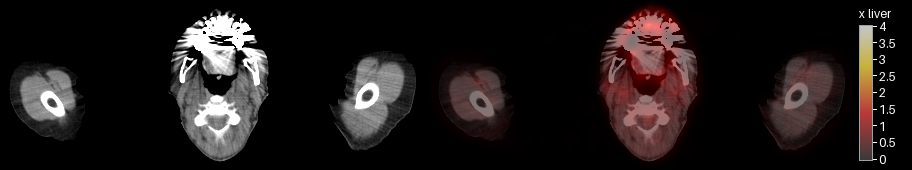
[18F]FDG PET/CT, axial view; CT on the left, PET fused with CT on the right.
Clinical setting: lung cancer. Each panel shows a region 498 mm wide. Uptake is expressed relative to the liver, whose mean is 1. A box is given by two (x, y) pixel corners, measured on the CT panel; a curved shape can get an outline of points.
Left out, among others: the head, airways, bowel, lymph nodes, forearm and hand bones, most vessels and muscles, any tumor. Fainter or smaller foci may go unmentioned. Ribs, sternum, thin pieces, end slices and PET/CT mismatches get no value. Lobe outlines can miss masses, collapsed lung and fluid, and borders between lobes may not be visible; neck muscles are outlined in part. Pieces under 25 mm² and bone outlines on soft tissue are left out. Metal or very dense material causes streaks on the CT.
Level of the middle cervical spine.
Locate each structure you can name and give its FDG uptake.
On this slice:
Left humerus: (356, 83)-(378, 108); about 0.2 x liver
Right humerus: (41, 90)-(63, 116); about 0.1 x liver
Cervical vertebrae (parts of three levels): (211, 95)-(222, 101) and (195, 102)-(239, 124) and (210, 125)-(227, 141)